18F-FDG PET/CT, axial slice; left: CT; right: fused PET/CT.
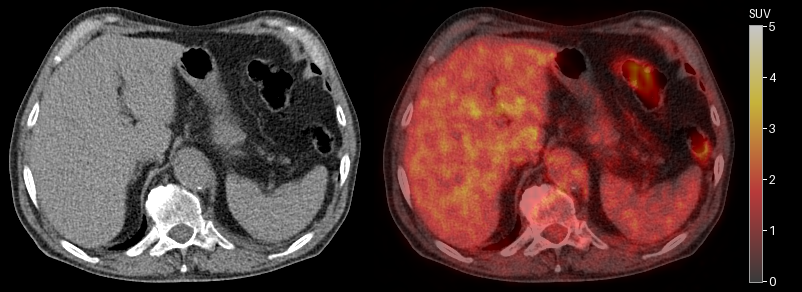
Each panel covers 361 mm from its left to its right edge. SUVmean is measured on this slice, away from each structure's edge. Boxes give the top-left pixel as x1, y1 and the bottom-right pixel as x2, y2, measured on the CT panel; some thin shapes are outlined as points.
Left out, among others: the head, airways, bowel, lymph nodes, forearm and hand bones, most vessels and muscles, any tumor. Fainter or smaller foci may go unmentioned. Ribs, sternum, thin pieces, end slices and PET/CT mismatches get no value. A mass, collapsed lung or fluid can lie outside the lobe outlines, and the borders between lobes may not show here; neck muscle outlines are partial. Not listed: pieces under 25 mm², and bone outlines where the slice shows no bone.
Abdominal level.
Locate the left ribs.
At x1=337 y1=106 x2=345 y2=125 and x1=340 y1=157 x2=348 y2=185 and x1=206 y1=223 x2=233 y2=248 and x1=273 y1=234 x2=311 y2=257.
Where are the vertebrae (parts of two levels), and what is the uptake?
At x1=146 y1=184 x2=214 y2=256 and x1=181 y1=264 x2=186 y2=271; SUVmean 1.6.
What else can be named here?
Spleen: x1=226 y1=166 x2=326 y2=240; SUVmean 1.5
Aorta: x1=174 y1=154 x2=214 y2=190; SUVmean 1.8
Inferior vena cava: x1=135 y1=146 x2=157 y2=160
Left deep back muscles: x1=190 y1=251 x2=253 y2=270; SUVmean 0.7
Right ribs: x1=27 y1=104 x2=37 y2=126 and x1=24 y1=169 x2=37 y2=206 and x1=127 y1=228 x2=157 y2=254 and x1=63 y1=241 x2=99 y2=262
Right lower lobe: x1=115 y1=220 x2=145 y2=250
Stomach: x1=177 y1=46 x2=246 y2=157; SUVmean 0.7
Right adrenal gland: x1=134 y1=161 x2=145 y2=180
Right deep back muscles: x1=118 y1=254 x2=179 y2=273; SUVmean 0.8
Liver: x1=30 y1=35 x2=186 y2=247; SUVmean 2.0